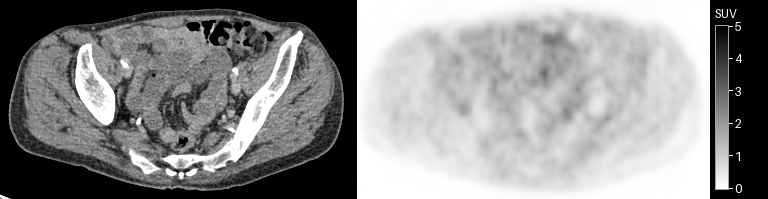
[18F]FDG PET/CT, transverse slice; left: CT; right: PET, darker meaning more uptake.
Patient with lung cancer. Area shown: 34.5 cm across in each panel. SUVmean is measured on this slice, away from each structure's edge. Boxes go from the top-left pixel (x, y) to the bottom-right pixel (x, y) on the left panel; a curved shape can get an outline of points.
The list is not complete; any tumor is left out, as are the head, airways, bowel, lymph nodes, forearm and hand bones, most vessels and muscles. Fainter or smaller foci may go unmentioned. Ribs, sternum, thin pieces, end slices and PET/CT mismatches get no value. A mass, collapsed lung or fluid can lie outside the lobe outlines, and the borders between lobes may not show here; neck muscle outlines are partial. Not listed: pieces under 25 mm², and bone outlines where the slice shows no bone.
The slice passes through the pelvis.
Anatomy and uptake:
- Left iliac artery: (230, 68) to (239, 77)
- Right iliac artery: (121, 57) to (128, 67)
- Left iliac vein: (230, 78) to (240, 93)
- Right iliac vein: (123, 66) to (131, 77)
- Left gluteus maximus: outline (309, 121) (316, 121) (316, 131) (305, 144) (259, 164) (232, 170) (258, 149) (296, 132); SUVmean about 0.7
- Right gluteus maximus: outline (29, 111) (35, 112) (58, 131) (122, 155) (139, 169) (139, 173) (126, 173) (97, 157) (56, 147) (39, 139) (27, 124); SUVmean about 0.7
- Left gluteus medius: outline (315, 54) (323, 58) (329, 72) (329, 93) (322, 107) (288, 130) (264, 136) (278, 112) (312, 87); SUVmean about 0.8
- Right gluteus medius: (27, 51) to (74, 127) and (81, 128) to (97, 137); SUVmean about 0.8
- Left gluteus minimus: outline (303, 43) (311, 46) (314, 52) (311, 76) (297, 96) (272, 113) (273, 103) (286, 90) (297, 70) (298, 48); SUVmean about 0.7
- Right gluteus minimus: outline (58, 48) (66, 51) (69, 85) (91, 115) (89, 117) (76, 113) (50, 82) (50, 63); SUVmean about 0.8
- Left iliopsoas: (240, 34) to (288, 91); SUVmean about 1.1
- Right iliopsoas: outline (75, 34) (91, 37) (114, 60) (119, 76) (112, 84) (99, 73) (92, 48) (72, 39); SUVmean about 1.4
- Left ilium: outline (298, 32) (302, 32) (302, 37) (296, 48) (288, 84) (272, 103) (248, 147) (233, 159) (233, 137) (247, 103) (272, 74) (281, 46); SUVmean about 1.3
- Right ilium: (75, 45) to (114, 124); SUVmean about 1.3
- Sacrum: (164, 140) to (232, 174) and (130, 151) to (159, 173); SUVmean about 1.1